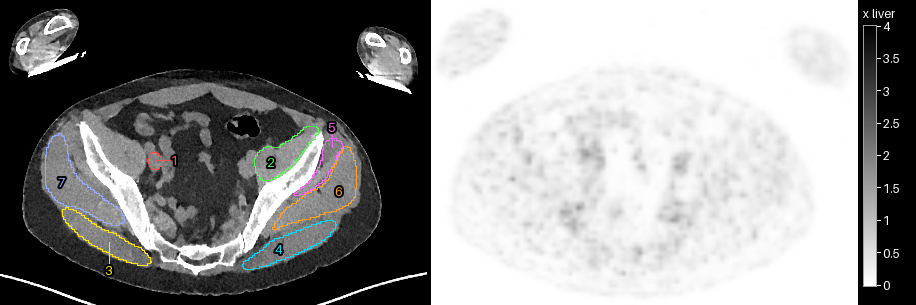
PET/CT with FDG, transverse slice; left: CT; right: PET, darker meaning more uptake.
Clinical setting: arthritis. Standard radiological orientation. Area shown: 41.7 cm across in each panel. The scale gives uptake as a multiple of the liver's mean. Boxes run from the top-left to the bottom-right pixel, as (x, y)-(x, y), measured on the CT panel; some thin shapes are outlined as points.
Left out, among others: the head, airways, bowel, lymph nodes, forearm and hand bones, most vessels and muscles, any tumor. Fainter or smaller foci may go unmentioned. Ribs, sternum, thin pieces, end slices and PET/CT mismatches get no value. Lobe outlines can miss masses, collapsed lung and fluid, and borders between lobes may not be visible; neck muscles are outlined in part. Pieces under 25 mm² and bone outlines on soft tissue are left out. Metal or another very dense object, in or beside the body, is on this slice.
Pelvis.
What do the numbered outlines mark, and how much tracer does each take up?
1: right iliac vein
2: left iliopsoas, mean uptake 0.3 times the liver's
3: right gluteus maximus, mean uptake 0.2 times the liver's
4: left gluteus maximus, mean uptake 0.2 times the liver's
5: left gluteus minimus, mean uptake 0.3 times the liver's
6: left gluteus medius, mean uptake 0.3 times the liver's
7: right gluteus medius, mean uptake 0.3 times the liver's
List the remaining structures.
Left iliac artery: (246, 150)-(256, 160)
Right iliac artery: (145, 143)-(154, 152)
Left iliac vein: (240, 158)-(254, 177)
Right gluteus minimus: outline (68, 127) (76, 130) (87, 165) (108, 194) (86, 182) (78, 172) (65, 139); mean uptake 0.3 times the liver's
Right iliopsoas: (86, 116)-(144, 175); mean uptake 0.2 times the liver's
Left ilium: outline (318, 134) (323, 137) (323, 142) (311, 179) (280, 203) (254, 245) (246, 251) (244, 232) (259, 192) (267, 183) (292, 168); mean uptake 0.4 times the liver's
Right ilium: outline (81, 122) (93, 132) (100, 150) (109, 161) (131, 177) (136, 185) (149, 223) (146, 245) (138, 239) (117, 198) (89, 167) (80, 133); mean uptake 0.6 times the liver's
Sacrum: (149, 228)-(243, 274); mean uptake 0.5 times the liver's